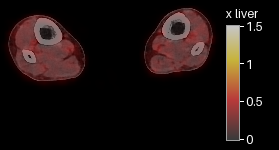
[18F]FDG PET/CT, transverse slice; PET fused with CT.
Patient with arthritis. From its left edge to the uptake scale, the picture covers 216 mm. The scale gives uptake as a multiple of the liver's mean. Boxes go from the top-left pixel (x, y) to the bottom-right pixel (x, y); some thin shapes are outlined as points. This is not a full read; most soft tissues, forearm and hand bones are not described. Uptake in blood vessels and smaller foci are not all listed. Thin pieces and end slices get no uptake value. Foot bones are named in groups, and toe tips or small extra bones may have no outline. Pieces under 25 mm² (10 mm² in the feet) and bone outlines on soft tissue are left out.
Lower legs.
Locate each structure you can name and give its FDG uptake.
On this slice:
- Left fibula: (192, 40) to (203, 55)
- Right fibula: (23, 50) to (34, 62)
- Left tibia: (163, 11) to (191, 39); about 0.1 x liver
- Right tibia: (34, 17) to (62, 44); about 0.1 x liver